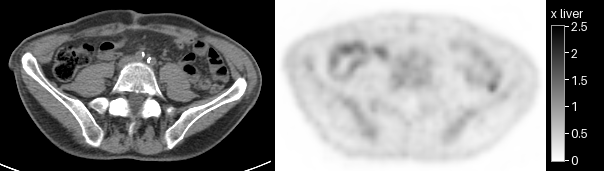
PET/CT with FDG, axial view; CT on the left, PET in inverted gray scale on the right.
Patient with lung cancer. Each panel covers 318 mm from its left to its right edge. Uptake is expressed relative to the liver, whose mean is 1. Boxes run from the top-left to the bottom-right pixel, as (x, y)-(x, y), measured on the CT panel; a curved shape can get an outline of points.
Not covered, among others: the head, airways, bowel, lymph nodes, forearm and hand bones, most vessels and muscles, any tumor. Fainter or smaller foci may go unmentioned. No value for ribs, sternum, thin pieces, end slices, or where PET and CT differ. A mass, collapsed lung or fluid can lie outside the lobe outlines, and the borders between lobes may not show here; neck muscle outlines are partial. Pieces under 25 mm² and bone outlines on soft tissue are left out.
The slice passes through the pelvis.
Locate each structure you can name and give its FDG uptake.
[{"structure": "left common iliac artery", "location": "(147, 57)-(155, 65)"}, {"structure": "right common iliac artery", "location": "(135, 51)-(144, 58)"}, {"structure": "left iliac vein", "location": "(134, 58)-(141, 61)"}, {"structure": "right iliac vein", "location": "(119, 56)-(131, 66)"}, {"structure": "left deep back muscles", "location": "(136, 122)-(163, 152)", "uptake": "mean uptake 0.3 times the liver's"}, {"structure": "right deep back muscles", "location": "(104, 118)-(127, 150)", "uptake": "mean uptake 0.3 times the liver's"}, {"structure": "left gluteus medius", "location": "outline (229, 103) (232, 104) (231, 108) (219, 119) (198, 132) (192, 134) (188, 132) (203, 116)", "uptake": "mean uptake 0.3 times the liver's"}, {"structure": "right gluteus medius", "location": "outline (26, 77) (63, 106) (76, 120) (79, 128) (73, 129) (53, 115) (27, 86)", "uptake": "mean uptake 0.4 times the liver's"}, {"structure": "left psoas", "location": "(160, 65)-(190, 100)", "uptake": "mean uptake 0.3 times the liver's"}, {"structure": "left iliacus", "location": "(190, 100)-(207, 106)"}, {"structure": "right iliopsoas", "location": "(67, 63)-(112, 95)", "uptake": "mean uptake 0.4 times the liver's"}, {"structure": "left ilium", "location": "outline (238, 79) (244, 80) (245, 88) (237, 99) (203, 114) (172, 147) (168, 146) (166, 132) (184, 112) (213, 101)", "uptake": "mean uptake 0.7 times the liver's"}, {"structure": "right ilium", "location": "outline (26, 53) (35, 59) (40, 73) (54, 88) (79, 101) (86, 108) (102, 132) (98, 145) (87, 142) (75, 116) (26, 72) (22, 63)", "uptake": "mean uptake 0.7 times the liver's"}, {"structure": "sacrum", "location": "(90, 98)-(112, 112)"}, {"structure": "vertebra", "location": "(113, 64)-(162, 97) and (114, 103)-(128, 115) and (142, 103)-(155, 117)", "uptake": "mean uptake 0.8 times the liver's"}]